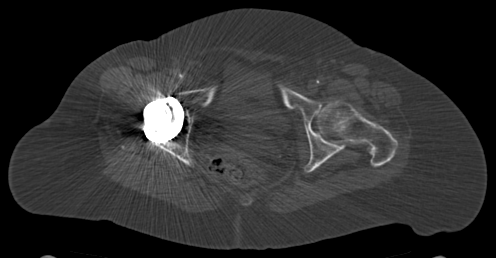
Axial CT, bone window.
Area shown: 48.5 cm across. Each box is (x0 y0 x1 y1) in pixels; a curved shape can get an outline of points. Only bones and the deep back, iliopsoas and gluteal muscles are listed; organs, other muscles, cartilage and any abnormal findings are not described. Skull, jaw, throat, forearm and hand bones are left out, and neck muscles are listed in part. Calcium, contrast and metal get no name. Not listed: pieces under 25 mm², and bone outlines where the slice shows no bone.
Pelvic level.
| Structure | Location |
|---|---|
| left acetabulum, superior pubic ramus and ischium | outline 277,84 321,102 321,112 313,116 310,126 314,131 321,131 326,138 344,144 341,150 310,172 305,172 311,153 303,116 298,109 291,109 283,103 |
| right hip bone | (146 79 218 166) |
| coccyx or lowest sacrum | (242 196 251 204) |
| left femur | (316 100 397 166) |
| right femur | (140 94 184 142) |
| left gluteus maximus | (269 168 393 212) |
| right gluteus maximus | (105 150 218 210) |
| left iliopsoas | (328 79 365 110) |